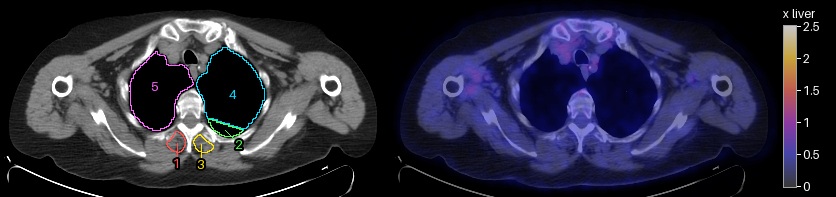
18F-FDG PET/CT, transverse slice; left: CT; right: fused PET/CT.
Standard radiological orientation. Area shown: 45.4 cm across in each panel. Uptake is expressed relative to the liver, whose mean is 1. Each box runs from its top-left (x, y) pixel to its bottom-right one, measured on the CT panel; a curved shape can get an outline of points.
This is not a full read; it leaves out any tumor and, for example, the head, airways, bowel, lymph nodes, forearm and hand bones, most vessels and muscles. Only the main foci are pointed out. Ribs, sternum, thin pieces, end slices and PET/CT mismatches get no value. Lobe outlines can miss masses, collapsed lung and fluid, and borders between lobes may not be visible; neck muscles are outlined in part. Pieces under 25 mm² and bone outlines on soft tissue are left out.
The slice passes through the chest.
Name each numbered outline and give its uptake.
1: right deep back muscles, mean uptake 0.4 times the liver's
2: left lower lobe
3: left deep back muscles, mean uptake 0.3 times the liver's
4: left upper lobe, mean uptake 0.2 times the liver's
5: right upper lobe, mean uptake 0.2 times the liver's
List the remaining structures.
Left clavicle: (205, 24) to (223, 41)
Right clavicle: (158, 23) to (178, 40); mean uptake 0.6 times the liver's
Left humerus: (319, 73) to (340, 95); mean uptake 0.2 times the liver's
Right humerus: (52, 75) to (72, 96); mean uptake 0.3 times the liver's
Left scapula: outline (289, 111) (295, 114) (290, 126) (281, 127) (262, 147) (248, 153) (242, 152) (243, 149) (252, 148) (264, 141) (280, 125)
Right scapula: outline (98, 109) (100, 109) (102, 111) (105, 120) (111, 132) (121, 142) (131, 149) (135, 151) (143, 151) (144, 155) (132, 152) (130, 150) (128, 150) (124, 146) (122, 146) (116, 140) (104, 123) (97, 122) (93, 117) (91, 111) (95, 111)
Sternum: (174, 19) to (213, 33)
Vertebrae (parts of three levels): (179, 90) to (201, 104) and (180, 106) to (200, 118) and (178, 124) to (200, 151) and (195, 124) to (201, 128) and (204, 133) to (214, 141) and (166, 134) to (172, 138)
Right ribs: (132, 47) to (152, 69) and (122, 84) to (128, 99) and (128, 114) to (139, 126) and (155, 134) to (165, 138)
Left ribs: (226, 33) to (245, 56) and (259, 72) to (269, 86) and (262, 100) to (269, 114) and (205, 126) to (216, 138) and (221, 129) to (252, 141)